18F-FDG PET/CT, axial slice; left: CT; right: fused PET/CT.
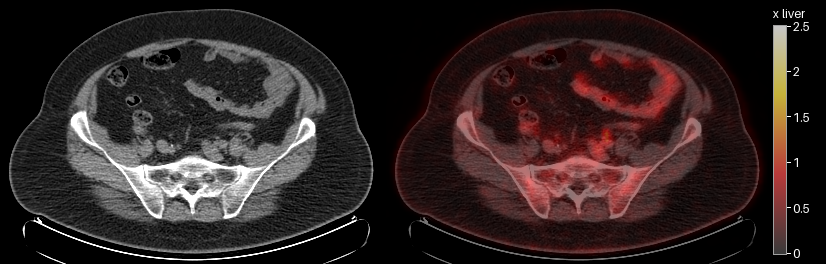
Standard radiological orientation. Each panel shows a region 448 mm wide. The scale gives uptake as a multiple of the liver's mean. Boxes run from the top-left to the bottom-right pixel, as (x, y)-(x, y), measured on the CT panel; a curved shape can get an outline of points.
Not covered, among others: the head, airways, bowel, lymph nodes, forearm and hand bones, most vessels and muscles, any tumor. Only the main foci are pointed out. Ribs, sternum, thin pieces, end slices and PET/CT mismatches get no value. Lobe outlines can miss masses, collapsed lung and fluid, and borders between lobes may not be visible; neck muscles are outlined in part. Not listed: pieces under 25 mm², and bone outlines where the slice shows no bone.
Pelvic level.
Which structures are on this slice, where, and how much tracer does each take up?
| Structure | Location | Uptake |
|---|---|---|
| left iliac artery | (217, 141)-(226, 148) | - |
| right iliac artery | (131, 120)-(145, 134) | - |
| left iliac vein | (203, 142)-(221, 160) | - |
| right iliac vein | (157, 141)-(168, 152) | - |
| left deep back muscles | (197, 200)-(220, 220) | mean uptake 0.3 times the liver's |
| right deep back muscles | (165, 200)-(188, 219) | mean uptake 0.3 times the liver's |
| left gluteus maximus | (244, 193)-(278, 217) | mean uptake 0.2 times the liver's |
| right gluteus maximus | (90, 187)-(143, 219) | mean uptake 0.2 times the liver's |
| left gluteus medius | (257, 139)-(315, 192) | mean uptake 0.2 times the liver's |
| right gluteus medius | (66, 136)-(130, 192) | mean uptake 0.2 times the liver's |
| left iliopsoas | outline (295, 120) (298, 122) (295, 138) (284, 150) (261, 163) (250, 164) (243, 155) (233, 154) (228, 148) (234, 137) (245, 132) (251, 136) (251, 151) (264, 144) (277, 143) | mean uptake 0.2 times the liver's |
| right iliopsoas | (91, 125)-(152, 165) | mean uptake 0.3 times the liver's |
| left ilium | outline (304, 118) (312, 122) (313, 135) (293, 147) (266, 170) (238, 212) (225, 218) (223, 195) (239, 180) (241, 167) (261, 167) (277, 158) (292, 144) | mean uptake 0.6 times the liver's |
| right ilium | outline (81, 111) (85, 112) (92, 138) (114, 159) (129, 167) (144, 166) (143, 178) (162, 197) (161, 217) (152, 215) (124, 174) (102, 151) (84, 141) (74, 130) (71, 119) | mean uptake 0.6 times the liver's |
| sacrum | (144, 157)-(240, 212) | mean uptake 0.5 times the liver's |